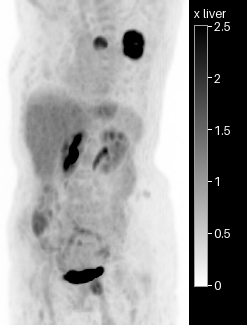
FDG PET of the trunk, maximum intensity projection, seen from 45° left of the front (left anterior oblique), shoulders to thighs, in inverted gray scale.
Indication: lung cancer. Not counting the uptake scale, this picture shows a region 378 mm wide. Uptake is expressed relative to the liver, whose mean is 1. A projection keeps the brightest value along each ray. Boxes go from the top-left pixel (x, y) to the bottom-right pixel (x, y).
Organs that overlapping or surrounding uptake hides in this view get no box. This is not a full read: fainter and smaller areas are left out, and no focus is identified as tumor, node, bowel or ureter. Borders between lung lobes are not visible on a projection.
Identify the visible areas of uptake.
Liver, (25, 90) to (96, 195), projected value about 1.1 x the liver's mean. Spleen, (106, 104) to (144, 143), projected value about 0.8 x the liver's mean. Left kidney, (93, 124) to (134, 183), peak above 2.5 times the liver's mean, the top of the scale. Right kidney (54, 127) to (91, 188): peak above 2.5 times the liver's mean, the top of the scale. The urinary bladder is at (60, 267) to (105, 285), peak above 2.5 times the liver's mean, the top of the scale.
Increased uptake in the left lung field, in or next to the left upper lobe covers (121, 30) to (145, 59) (peak above 2.5 times the liver's mean, the top of the scale). A focus of increased uptake lies in the chest, left of the midline, at (92, 37) to (108, 50); peak uptake 2.3 times the liver's mean.